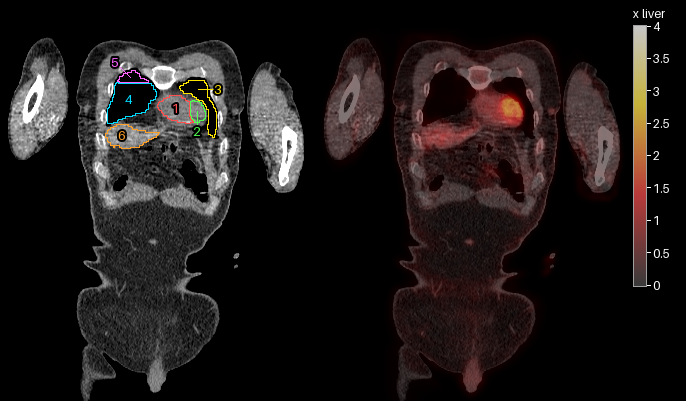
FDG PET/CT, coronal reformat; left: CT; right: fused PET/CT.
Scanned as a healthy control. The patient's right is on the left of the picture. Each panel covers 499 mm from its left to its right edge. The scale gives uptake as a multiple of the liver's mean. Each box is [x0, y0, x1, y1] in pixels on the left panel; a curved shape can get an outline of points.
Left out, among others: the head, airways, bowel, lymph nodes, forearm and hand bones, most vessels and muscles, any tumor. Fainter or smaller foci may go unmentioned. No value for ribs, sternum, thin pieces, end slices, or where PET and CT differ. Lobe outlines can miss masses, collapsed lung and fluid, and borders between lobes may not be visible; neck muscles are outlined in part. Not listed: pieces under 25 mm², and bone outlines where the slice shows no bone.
The plane lies in the front part of the trunk.
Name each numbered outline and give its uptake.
1: right ventricle, about 1.0 x liver
2: heart muscle, up to 2.2 x liver
3: upper lobe of the left lung, about 0.2 x liver
4: middle lobe of the right lung, about 0.1 x liver
5: upper lobe of the right lung
6: liver, here 0.8 times the whole liver's mean
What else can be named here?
Left humerus: [278, 126, 296, 185]; about 0.2 x liver
Right humerus: [23, 75, 42, 123]; about 0.1 x liver
Sternum: [151, 66, 174, 90]
Right ribs: [119, 63, 123, 68] and [108, 83, 112, 94] and [100, 110, 106, 122] and [96, 133, 104, 144] and [94, 162, 100, 172]
Left ribs: [210, 89, 215, 99] and [218, 111, 221, 123] and [220, 139, 226, 151]